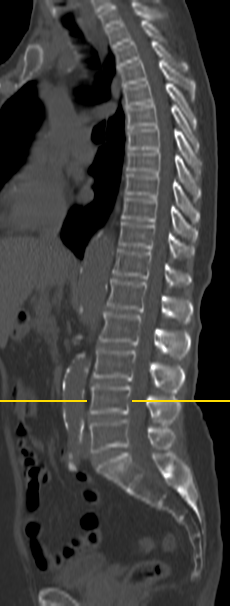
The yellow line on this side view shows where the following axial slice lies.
The line crosses the L4 vertebral body.
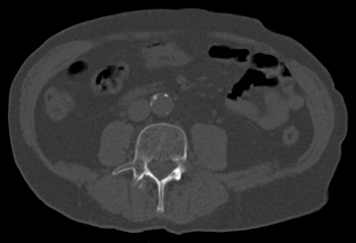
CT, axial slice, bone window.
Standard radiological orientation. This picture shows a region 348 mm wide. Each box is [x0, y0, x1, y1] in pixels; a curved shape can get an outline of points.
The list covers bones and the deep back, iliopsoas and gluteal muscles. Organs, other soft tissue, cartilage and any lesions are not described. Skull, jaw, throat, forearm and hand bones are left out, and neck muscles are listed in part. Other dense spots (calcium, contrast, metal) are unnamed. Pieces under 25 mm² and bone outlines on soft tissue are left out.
Structures:
- L4 vertebra: outline 158,123 180,127 187,141 186,157 181,161 184,171 178,180 173,178 164,184 161,212 156,209 158,184 152,177 144,175 131,183 134,177 132,169 113,174 114,169 133,160 142,129
- Left deep back muscles: [167, 175, 224, 222]
- Right deep back muscles: [91, 176, 155, 219]
- Left psoas: [193, 124, 224, 168]
- Right psoas: [101, 121, 132, 163]